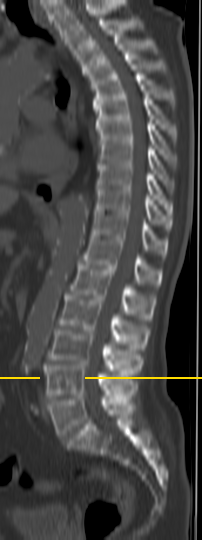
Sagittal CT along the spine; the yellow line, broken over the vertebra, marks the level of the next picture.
The line runs through the body of L4.
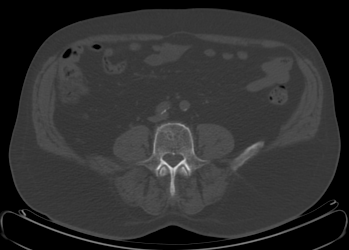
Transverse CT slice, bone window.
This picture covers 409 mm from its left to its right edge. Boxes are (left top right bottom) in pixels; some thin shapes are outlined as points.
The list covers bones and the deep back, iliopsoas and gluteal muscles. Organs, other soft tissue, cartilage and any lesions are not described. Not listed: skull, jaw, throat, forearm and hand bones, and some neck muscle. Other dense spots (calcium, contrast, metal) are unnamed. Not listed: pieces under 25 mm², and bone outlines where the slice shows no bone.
On this slice:
- Part of L3: (159 167 166 175) and (178 168 186 174)
- L4 vertebra: outline 168,123 178,123 186,127 192,138 194,154 207,161 190,173 185,167 180,167 174,176 172,195 171,175 165,165 155,173 145,165 137,163 152,155 156,130
- Left ilium: outline 258,142 262,142 262,146 242,164 234,168 235,159 247,148
- Left deep back muscles: (179 169 227 212)
- Right deep back muscles: (117 172 167 211)
- Left psoas: (198 125 231 157)
- Right psoas: (116 126 148 161)